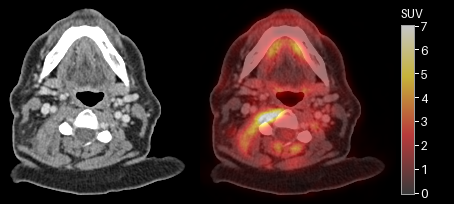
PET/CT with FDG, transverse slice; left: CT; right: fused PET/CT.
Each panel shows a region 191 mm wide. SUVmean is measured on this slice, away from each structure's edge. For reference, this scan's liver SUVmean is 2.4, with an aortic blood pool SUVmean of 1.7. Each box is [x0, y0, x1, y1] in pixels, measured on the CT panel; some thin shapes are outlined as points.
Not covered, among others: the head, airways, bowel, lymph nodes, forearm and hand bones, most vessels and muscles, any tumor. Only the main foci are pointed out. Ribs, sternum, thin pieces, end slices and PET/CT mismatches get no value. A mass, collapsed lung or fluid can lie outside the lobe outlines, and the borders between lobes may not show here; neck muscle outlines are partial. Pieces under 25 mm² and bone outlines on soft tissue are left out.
Level of the middle cervical spine.
Outlined structures:
- Cervical vertebrae (parts of two levels): [77, 110, 96, 127] and [60, 122, 70, 133] and [99, 131, 110, 136] and [99, 136, 110, 141]
Focal uptake at the level of the middle of the neck, right of the midline, next to the spine, at [42, 108, 85, 148]: peak above the display maximum of SUV 7. There is a focus of increased uptake at the level of the middle of the neck, over 4 cm in front of the spine (SUV up to 4.7 here), at [89, 40, 104, 57]. Focal uptake at the level of the middle of the neck, over 4 cm in front of the spine, near the midline, at [68, 40, 81, 56]: SUV up to 4.2 here. There is a focus of increased uptake at the level of the middle of the neck, near the midline, behind the spine (SUV up to 4.2 here), at [91, 145, 100, 151]. Focal uptake at the level of the middle of the neck, near the midline, behind the spine, at [75, 144, 81, 150]: SUV up to 3.8 here.